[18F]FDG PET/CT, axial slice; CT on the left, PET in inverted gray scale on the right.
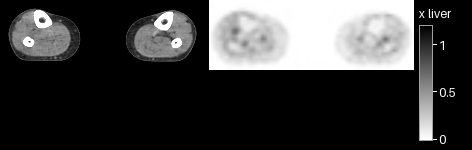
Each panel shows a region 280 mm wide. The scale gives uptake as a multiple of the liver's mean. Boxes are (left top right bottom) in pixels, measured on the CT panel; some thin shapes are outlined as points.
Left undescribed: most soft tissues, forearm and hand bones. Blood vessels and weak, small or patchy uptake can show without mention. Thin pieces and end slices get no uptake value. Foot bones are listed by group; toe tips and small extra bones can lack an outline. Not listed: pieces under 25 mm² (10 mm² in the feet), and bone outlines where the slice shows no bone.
Lower legs.
Left fibula at (171 38 181 47). Right fibula: (23 36 33 46). The left tibia is at (154 11 173 30), mean uptake 0.1 times the liver's. The right tibia is at (34 10 51 28), mean uptake 0.2 times the liver's.